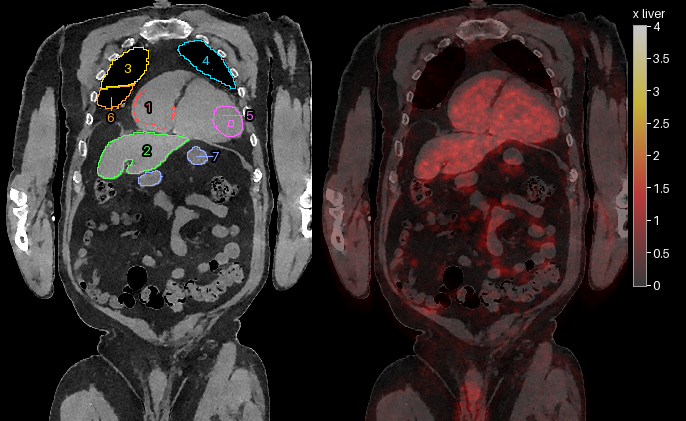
FDG PET/CT, coronal reformat; CT on the left, PET fused with CT on the right.
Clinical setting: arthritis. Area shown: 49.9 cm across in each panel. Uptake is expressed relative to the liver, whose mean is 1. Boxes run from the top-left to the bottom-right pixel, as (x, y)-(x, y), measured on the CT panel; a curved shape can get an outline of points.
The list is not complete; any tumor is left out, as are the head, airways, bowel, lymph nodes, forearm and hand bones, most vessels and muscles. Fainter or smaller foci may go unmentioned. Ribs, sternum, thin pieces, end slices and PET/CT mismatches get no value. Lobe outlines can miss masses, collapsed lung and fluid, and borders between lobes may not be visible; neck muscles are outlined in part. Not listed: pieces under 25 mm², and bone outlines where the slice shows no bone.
The plane lies in the front part of the trunk.
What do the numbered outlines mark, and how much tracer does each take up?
1: right atrium, mean uptake 1.0 times the liver's
2: liver, here 0.9 times the whole liver's mean
3: right upper lobe, mean uptake 0.1 times the liver's
4: left upper lobe, mean uptake 0.1 times the liver's
5: myocardium, mean uptake 1.0 times the liver's
6: right middle lobe, mean uptake 0.1 times the liver's
7: stomach, mean uptake 0.4 times the liver's
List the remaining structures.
Left ventricle: (229, 121)-(232, 125)
Right ventricle: (171, 77)-(231, 143); mean uptake 0.9 times the liver's
Left humerus: (300, 175)-(311, 206); mean uptake 0.1 times the liver's
Right humerus: (10, 187)-(25, 205); mean uptake 0.3 times the liver's
Sternum: (147, 17)-(185, 40)
Right ribs: (122, 39)-(132, 46) and (108, 54)-(117, 60) and (96, 70)-(104, 79) and (91, 91)-(96, 100) and (86, 114)-(92, 124) and (79, 141)-(85, 155) and (73, 171)-(76, 181)
Left ribs: (196, 35)-(207, 43) and (218, 50)-(225, 56) and (230, 69)-(237, 75) and (238, 87)-(243, 95) and (243, 107)-(248, 116) and (250, 134)-(256, 145) and (254, 167)-(260, 181)